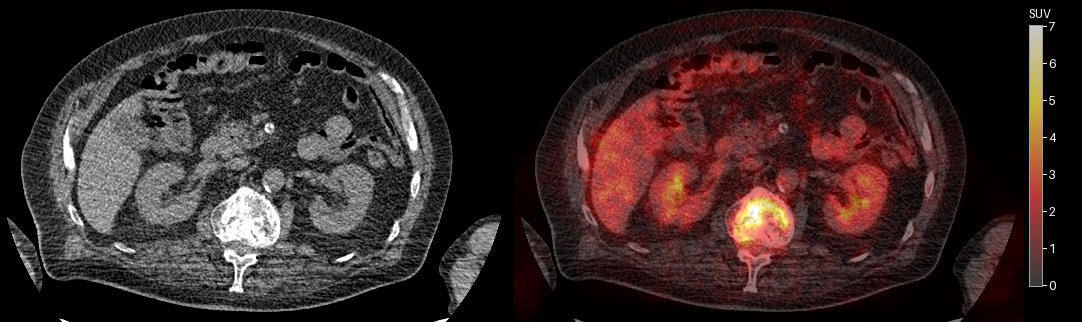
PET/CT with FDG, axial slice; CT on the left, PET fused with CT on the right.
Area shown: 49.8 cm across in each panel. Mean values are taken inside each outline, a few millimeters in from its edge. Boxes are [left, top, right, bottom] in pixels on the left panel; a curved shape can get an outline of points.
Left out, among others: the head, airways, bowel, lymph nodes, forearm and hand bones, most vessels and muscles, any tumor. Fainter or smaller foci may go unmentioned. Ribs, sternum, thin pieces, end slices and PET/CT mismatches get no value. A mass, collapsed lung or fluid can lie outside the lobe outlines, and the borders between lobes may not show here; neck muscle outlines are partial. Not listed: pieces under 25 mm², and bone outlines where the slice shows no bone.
The slice passes through the abdomen.
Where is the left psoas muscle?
At [281, 203, 291, 227].
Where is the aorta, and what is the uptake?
At [262, 168, 285, 190]; mean SUV 1.5, below the liver.
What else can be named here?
Right paraspinal muscles: [150, 257, 229, 285]; mean SUV 0.6
IVC: [227, 157, 248, 168]
Pancreas: [219, 121, 257, 151]; mean SUV 1.2, below the liver
Vertebrae (parts of two levels): [233, 188, 278, 225] and [213, 194, 279, 245] and [224, 251, 255, 292]; mean SUV 1.8 away from the focus
Right psoas muscle: [198, 209, 209, 236]
Left paraspinal muscles: [247, 260, 325, 296]; mean SUV 0.5
Left kidney: [309, 165, 374, 233]; mean SUV 2.5, similar to the liver
Gallbladder: [113, 115, 149, 150]; mean SUV 2.2, similar to the liver
Liver: [78, 94, 143, 233]; mean SUV 2.3
Right kidney: [135, 161, 198, 224]; mean SUV 2.5, similar to the liver
Left ribs: [410, 126, 415, 148] and [410, 172, 418, 196] and [389, 221, 398, 239] and [336, 254, 354, 261]
Right ribs: [64, 128, 74, 167] and [69, 205, 81, 224] and [115, 243, 134, 251]
On PET there is increased uptake at [160, 176, 167, 190], in or next to the right kidney (SUV up to 4.7 here).
A focus of increased uptake lies at the edge of the spine, at [222, 199, 274, 243]; peak above the display maximum of SUV 7.